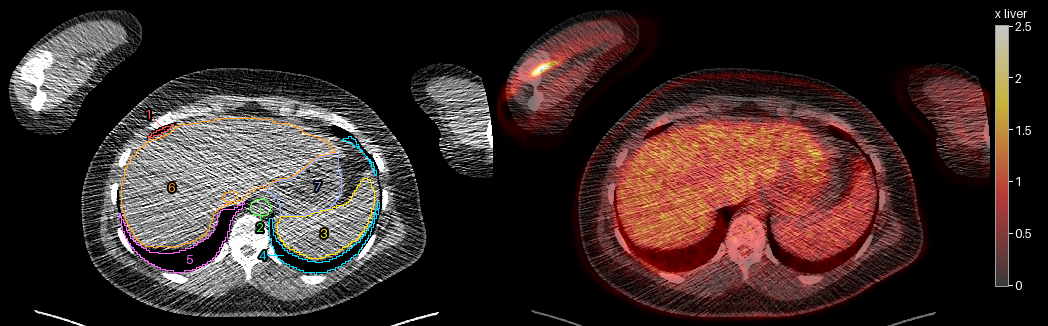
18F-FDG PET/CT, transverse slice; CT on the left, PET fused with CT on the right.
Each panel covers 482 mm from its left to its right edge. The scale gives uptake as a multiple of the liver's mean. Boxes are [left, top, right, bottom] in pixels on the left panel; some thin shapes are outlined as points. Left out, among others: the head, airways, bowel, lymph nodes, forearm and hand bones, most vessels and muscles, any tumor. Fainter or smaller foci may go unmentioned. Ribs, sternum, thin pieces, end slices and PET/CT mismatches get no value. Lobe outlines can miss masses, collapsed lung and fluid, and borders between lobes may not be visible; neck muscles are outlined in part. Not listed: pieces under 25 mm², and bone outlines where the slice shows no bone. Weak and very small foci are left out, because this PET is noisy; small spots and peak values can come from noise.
Level of the lung bases and upper abdomen.
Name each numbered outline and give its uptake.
1: right middle lobe
2: aorta, mean uptake 0.9 times the liver's
3: spleen, mean uptake 0.8 times the liver's
4: left lower lobe
5: right lower lobe, mean uptake 0.6 times the liver's
6: liver, here 1.1 times the whole liver's mean
7: stomach, mean uptake 0.8 times the liver's
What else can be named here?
Left upper lobe: [331, 126, 348, 138]
Inferior vena cava: [223, 192, 236, 201]
Left deep back muscles: [253, 265, 302, 296]; mean uptake 0.3 times the liver's
Right deep back muscles: [195, 263, 243, 293]; mean uptake 0.3 times the liver's
Left humerus: [486, 127, 492, 148]
Right humerus: [20, 58, 45, 110]; mean uptake 0.4 times the liver's
Vertebrae (parts of two levels): [230, 216, 266, 258] and [234, 257, 261, 276]; mean uptake 0.9 times the liver's
Right ribs: [152, 117, 168, 127] and [119, 152, 129, 166] and [112, 184, 117, 204] and [119, 231, 132, 253] and [215, 244, 229, 261] and [164, 274, 186, 282]
Left ribs: [335, 119, 353, 131] and [374, 156, 383, 170] and [382, 190, 386, 210] and [357, 236, 374, 259] and [267, 245, 279, 262] and [302, 276, 322, 283]